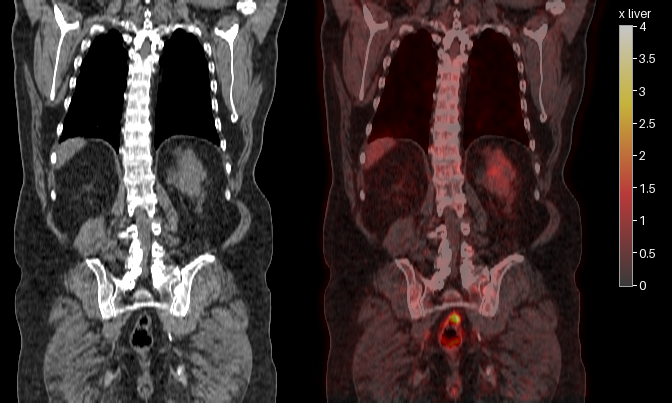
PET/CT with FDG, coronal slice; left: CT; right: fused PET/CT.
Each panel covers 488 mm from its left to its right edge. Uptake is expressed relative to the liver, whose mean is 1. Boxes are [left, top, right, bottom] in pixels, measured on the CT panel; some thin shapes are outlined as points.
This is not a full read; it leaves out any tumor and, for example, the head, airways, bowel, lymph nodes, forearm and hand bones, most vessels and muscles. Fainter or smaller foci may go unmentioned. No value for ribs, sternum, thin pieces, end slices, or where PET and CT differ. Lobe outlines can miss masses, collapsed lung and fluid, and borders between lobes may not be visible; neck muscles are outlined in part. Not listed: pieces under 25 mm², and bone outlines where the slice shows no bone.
The plane lies in the back part of the trunk.
Left kidney: [168, 153, 206, 199]. Liver, [56, 137, 86, 168], mean uptake on this slice 0.8 times the whole liver's mean. The lower lobe of the left lung is at [155, 41, 218, 146], about 0.3 x liver. Lower lobe of the right lung [61, 50, 127, 152]: about 0.3 x liver. The upper lobe of the left lung is at [171, 28, 204, 58]. The upper lobe of the right lung is at [88, 28, 123, 55]. The left paraspinal muscles are at [152, 0, 170, 24], about 0.4 x liver. Right paraspinal muscles [123, 0, 143, 27]: about 0.4 x liver. The left gluteus maximus is at [194, 306, 249, 402], about 0.3 x liver. The right gluteus maximus is at [47, 300, 99, 402], about 0.3 x liver. Left gluteus medius [191, 262, 233, 315]: about 0.3 x liver. Right gluteus medius [66, 262, 97, 311]: about 0.3 x liver. Left psoas muscle [158, 187, 177, 243]: about 0.2 x liver. Right psoas muscle: [114, 184, 123, 218]. The left iliac bone is at outline 205,253 214,256 213,261 207,261 206,265 202,265 193,275 187,311 184,312 184,315 174,315 173,309 176,299 174,291 181,283 182,269 190,266 194,259 204,256, about 0.6 x liver. Left ischium at [178, 369, 180, 374]. Right iliac bone [86, 259, 113, 318]: about 0.7 x liver. The sacrum is at [111, 272, 157, 315] and [153, 269, 179, 311], about 0.6 x liver. Left scapula, outline 232,25 237,25 237,33 231,47 233,75 231,99 237,116 236,121 232,121 230,99 232,72 229,44 224,40 223,36 218,36 216,33 217,28 218,31 227,31 and [238, 0, 255, 15], about 0.3 x liver. The right scapula is at outline 54,6 58,6 64,21 68,25 75,25 77,22 77,27 75,30 69,30 68,33 65,33 61,41 55,72 53,99 51,99 56,56 61,36 61,31 54,15, about 0.5 x liver. Vertebrae (parts of 18 levels), [146, 0, 149, 2] and [144, 9, 149, 18] and [144, 19, 151, 27] and [126, 22, 165, 40] and [134, 37, 141, 49] and [151, 41, 157, 55] and [133, 56, 153, 71] and [131, 72, 150, 86] and [128, 84, 149, 99] and [127, 100, 148, 111] and [125, 112, 149, 127] and [124, 128, 149, 143] and [122, 144, 150, 158] and [123, 159, 154, 180] and [126, 178, 153, 196] and [139, 200, 156, 218] and [128, 203, 137, 215] and [152, 222, 160, 233] and [121, 225, 137, 236] and [129, 241, 141, 268] and [152, 244, 164, 255] and [125, 256, 141, 277] and [151, 259, 177, 274], about 0.7 x liver. Right ribs at [118, 22, 121, 24] and [90, 25, 102, 33] and [124, 34, 132, 43] and [81, 41, 89, 52] and [129, 50, 136, 58] and [74, 56, 80, 68] and [129, 62, 132, 74] and [70, 78, 75, 86] and [65, 97, 69, 111] and [57, 125, 61, 136] and [51, 153, 55, 161] and [51, 191, 55, 199]. Left ribs at [166, 25, 178, 33] and [190, 25, 200, 36] and [157, 41, 162, 52] and [205, 44, 210, 55] and [155, 53, 157, 61] and [209, 62, 213, 74] and [211, 81, 216, 93] and [212, 100, 217, 111] and [216, 119, 220, 130] and [221, 141, 225, 149] and [227, 162, 230, 174] and [226, 191, 229, 199].
There is also increased uptake at [141, 312, 150, 324] (up to 3.3 x liver), outside the named organs.